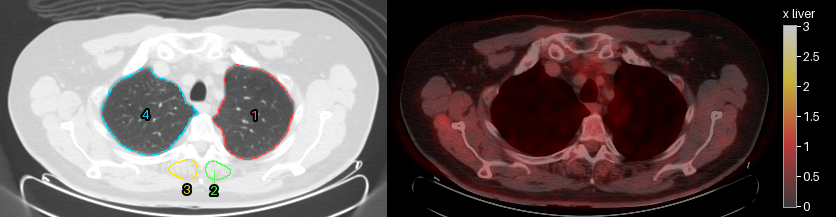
FDG PET/CT, transverse slice (lung window); left: CT; right: fused PET/CT.
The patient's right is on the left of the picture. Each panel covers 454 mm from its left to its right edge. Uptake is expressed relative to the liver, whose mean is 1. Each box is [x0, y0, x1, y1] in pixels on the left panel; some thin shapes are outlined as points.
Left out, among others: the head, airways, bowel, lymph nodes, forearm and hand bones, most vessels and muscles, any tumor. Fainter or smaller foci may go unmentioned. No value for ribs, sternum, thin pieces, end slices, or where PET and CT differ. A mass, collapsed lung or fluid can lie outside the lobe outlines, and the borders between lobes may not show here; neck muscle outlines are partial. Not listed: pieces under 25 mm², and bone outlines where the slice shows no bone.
The slice passes through the chest.
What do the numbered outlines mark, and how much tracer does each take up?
1: left upper lobe, mean uptake 0.2 times the liver's
2: left deep back muscles, mean uptake 0.5 times the liver's
3: right deep back muscles, mean uptake 0.4 times the liver's
4: right upper lobe, mean uptake 0.3 times the liver's
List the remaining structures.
Left clavicle: [207, 42, 224, 58]
Right clavicle: [156, 43, 174, 59]
Left scapula: outline 323,111 329,112 330,116 322,124 319,139 301,161 304,170 295,174 288,167 277,168 264,177 275,164 292,163 303,156 318,135 320,114
Right scapula: outline 64,122 73,124 75,141 92,159 126,160 137,170 131,166 102,165 98,177 89,176 87,171 91,163 75,145 71,132 61,126
Sternum: [161, 33, 216, 52]
Vertebrae (parts of two levels): [189, 116, 215, 141] and [174, 145, 195, 162] and [204, 145, 227, 163] and [193, 154, 204, 165]; mean uptake 0.8 times the liver's
Right ribs: [124, 47, 146, 74] and [93, 88, 106, 104] and [95, 122, 106, 137] and outline 184,144 173,157 153,163 134,162 122,156 125,154 137,157 157,156
Left ribs: [234, 50, 257, 66] and [278, 75, 291, 88] and [294, 107, 301, 122] and [267, 136, 293, 160] and [215, 138, 229, 155]